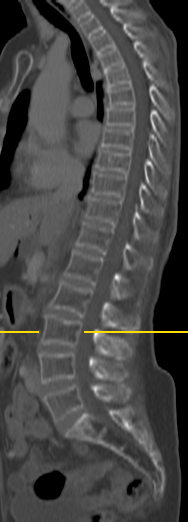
Sagittal CT along the spine; the yellow line, broken over the vertebra, marks the level of the next picture.
Level: L3.
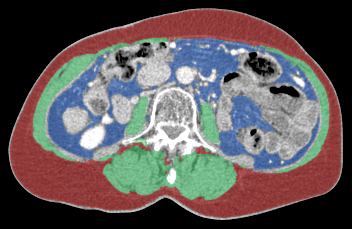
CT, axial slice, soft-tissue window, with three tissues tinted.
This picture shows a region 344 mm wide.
Cross-sectional areas at the third lumbar vertebra:
Red: subcutaneous fat, 173 cm²
Green: skeletal muscle, 86 cm²
Blue: visceral fat, 80 cm²